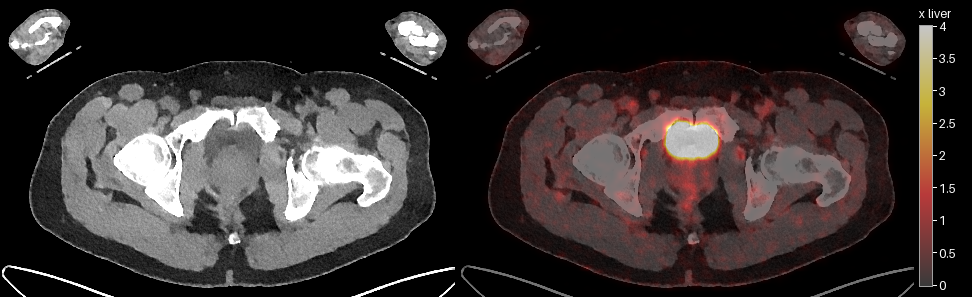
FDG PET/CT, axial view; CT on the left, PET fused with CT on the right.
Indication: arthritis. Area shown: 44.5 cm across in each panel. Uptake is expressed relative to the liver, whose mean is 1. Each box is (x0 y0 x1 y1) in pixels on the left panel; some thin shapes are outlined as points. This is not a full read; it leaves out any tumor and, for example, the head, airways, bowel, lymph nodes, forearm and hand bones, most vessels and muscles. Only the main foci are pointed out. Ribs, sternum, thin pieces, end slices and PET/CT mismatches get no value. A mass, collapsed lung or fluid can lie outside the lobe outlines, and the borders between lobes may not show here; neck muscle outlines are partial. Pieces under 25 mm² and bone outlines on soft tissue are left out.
The slice passes through the pelvis.
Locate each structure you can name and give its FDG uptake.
| Structure | Location | Uptake |
|---|---|---|
| urinary bladder | (209 125 257 153) | peak above 4 times the liver's mean, the top of the scale |
| left femoral artery | (308 103 314 109) | - |
| right femoral artery | (160 96 170 108) | - |
| left femoral vein | (297 106 307 115) | - |
| right femoral vein | (168 99 179 111) | - |
| left gluteus maximus | (249 201 397 268) | mean uptake 0.2 times the liver's |
| right gluteus maximus | (68 184 214 268) | mean uptake 0.2 times the liver's |
| right gluteus medius | (63 138 96 194) | mean uptake 0.3 times the liver's |
| right gluteus minimus | (91 155 108 182) | - |
| left iliopsoas | (317 110 357 148) | mean uptake 0.2 times the liver's |
| right iliopsoas | (128 101 157 125) | mean uptake 0.3 times the liver's |
| left acetabulum and ischium | (285 160 317 220) | mean uptake 0.3 times the liver's |
| left pubic bone | (236 106 278 141) | mean uptake 0.7 times the liver's |
| right acetabulum, ischium and pubic bone | outline 206,108 231,109 234,119 232,122 225,119 216,122 200,141 187,139 183,143 177,191 182,214 173,216 147,196 146,186 175,167 176,158 167,144 167,135 178,126 197,119 | mean uptake 0.4 times the liver's |
| coccyx or lowest sacrum | (230 235 238 243) | - |
| left femur | (302 146 392 207) | mean uptake 0.1 times the liver's |
| right femur | (112 132 169 185) | mean uptake 0.1 times the liver's |